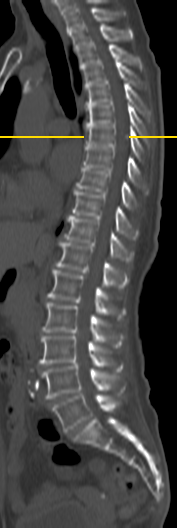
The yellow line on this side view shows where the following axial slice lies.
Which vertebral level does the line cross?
The line crosses the T7 vertebral body.
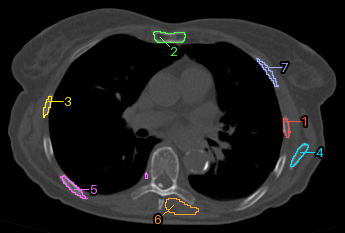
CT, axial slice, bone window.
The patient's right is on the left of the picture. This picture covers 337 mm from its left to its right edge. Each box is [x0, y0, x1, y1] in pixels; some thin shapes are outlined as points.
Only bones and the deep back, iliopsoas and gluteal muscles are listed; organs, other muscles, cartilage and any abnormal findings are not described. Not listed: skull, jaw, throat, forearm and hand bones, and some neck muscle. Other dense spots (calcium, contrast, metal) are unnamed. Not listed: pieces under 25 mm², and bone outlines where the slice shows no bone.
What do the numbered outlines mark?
1: left rib 5
2: sternum
3: right rib 5
4: left scapula
5: right rib 7
6: left paraspinal muscles
7: left rib 4
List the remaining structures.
Part of T6: [159, 199, 164, 207]
T7: outline 163,147 170,147 175,153 178,159 176,184 193,196 193,203 176,194 160,195 153,191 132,198 132,192 151,181 152,155
Left rib 6: [274, 156, 284, 178]
Left rib 7: [234, 187, 265, 209]
Right rib 4: [71, 42, 94, 60]
Right rib 6: [43, 138, 53, 161]
Right paraspinal muscles: [125, 195, 156, 211]